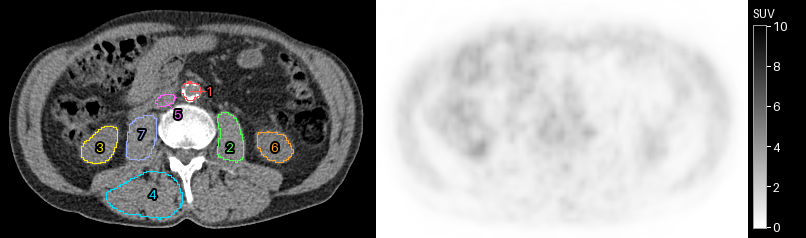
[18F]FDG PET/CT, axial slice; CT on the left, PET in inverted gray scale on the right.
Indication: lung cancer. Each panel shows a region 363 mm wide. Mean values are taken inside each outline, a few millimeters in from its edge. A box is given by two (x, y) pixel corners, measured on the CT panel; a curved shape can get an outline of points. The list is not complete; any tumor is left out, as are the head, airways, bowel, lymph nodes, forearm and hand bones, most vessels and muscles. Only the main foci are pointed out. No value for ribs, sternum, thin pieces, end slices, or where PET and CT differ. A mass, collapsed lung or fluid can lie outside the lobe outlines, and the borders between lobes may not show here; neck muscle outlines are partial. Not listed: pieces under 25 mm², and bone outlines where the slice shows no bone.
The slice passes through the abdomen.
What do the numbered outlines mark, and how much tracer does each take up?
1: aorta, SUVmean about 1.6
2: left psoas, SUVmean about 0.7
3: right kidney, SUVmean about 2.4
4: right deep back muscles, SUVmean about 0.7
5: inferior vena cava
6: left kidney
7: right psoas, SUVmean about 1.1
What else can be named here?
Left deep back muscles: (194, 172)-(265, 217); SUVmean about 0.7
Vertebra: (158, 106)-(216, 148) and outline (200, 157) (200, 167) (189, 177) (189, 202) (180, 174) (170, 168) (170, 158) (186, 166); SUVmean about 2.0